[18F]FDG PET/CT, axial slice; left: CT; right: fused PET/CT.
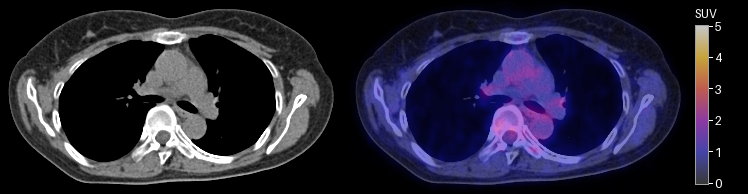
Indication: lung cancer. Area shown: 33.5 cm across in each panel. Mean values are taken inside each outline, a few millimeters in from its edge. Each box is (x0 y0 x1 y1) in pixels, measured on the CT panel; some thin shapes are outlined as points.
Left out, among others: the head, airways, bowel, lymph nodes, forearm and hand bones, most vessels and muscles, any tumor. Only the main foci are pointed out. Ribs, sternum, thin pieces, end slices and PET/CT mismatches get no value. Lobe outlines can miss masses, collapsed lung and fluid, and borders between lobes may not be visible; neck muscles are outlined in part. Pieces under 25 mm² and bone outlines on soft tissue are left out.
Chest.
Anatomy and uptake:
- Left lower lobe: (198 121 260 154); SUVmean 0.5
- Right lower lobe: (61 109 145 160); SUVmean 0.5
- Left upper lobe: (190 35 275 132); SUVmean 0.4
- Right upper lobe: (59 41 161 120); SUVmean 0.4
- Aorta: (156 50 186 80) and (184 115 206 138); SUVmean 1.4
- Pulmonary artery: (164 69 217 117); SUVmean 1.3
- Left deep back muscles: (169 153 203 171); SUVmean 0.7
- Right deep back muscles: (127 153 158 172); SUVmean 0.8
- Left scapula: (267 94 305 152)
- Right scapula: outline 29,80 35,90 36,101 42,117 52,129 53,135 47,131 40,121 37,108 27,94 27,83
- Sternum: (156 32 182 43)
- Vertebrae (parts of two levels): (157 106 175 125) and outline 154,108 156,119 163,126 172,127 176,139 192,152 193,157 186,156 175,145 166,145 171,134 159,130 153,137 158,146 143,154 141,159 133,159 134,152 148,139 145,120 and (159 151 170 163)
- Right ribs: (70 59 84 72) and (55 82 63 97) and (53 112 60 131) and (141 130 146 142) and (65 144 91 166)
- Left ribs: (264 61 277 77) and (276 92 281 112) and outline 179,128 201,150 216,156 226,156 231,160 215,162 197,157 178,136 and (255 129 269 149)